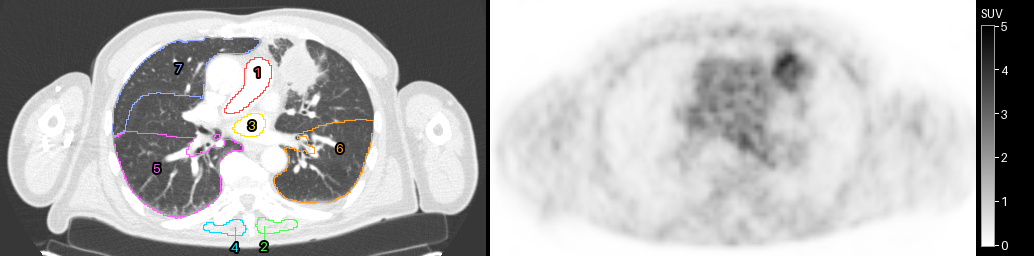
18F-FDG PET/CT, transverse slice (lung window); left: CT; right: PET, darker meaning more uptake.
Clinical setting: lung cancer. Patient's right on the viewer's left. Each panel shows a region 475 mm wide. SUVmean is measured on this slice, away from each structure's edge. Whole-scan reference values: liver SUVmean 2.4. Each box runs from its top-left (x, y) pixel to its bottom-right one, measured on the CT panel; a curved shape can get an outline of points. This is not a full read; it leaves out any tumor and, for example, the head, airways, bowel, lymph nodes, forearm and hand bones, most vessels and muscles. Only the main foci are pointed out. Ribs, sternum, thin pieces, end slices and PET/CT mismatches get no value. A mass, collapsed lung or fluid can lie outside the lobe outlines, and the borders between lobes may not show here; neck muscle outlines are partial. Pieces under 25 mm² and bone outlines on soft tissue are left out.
Chest.
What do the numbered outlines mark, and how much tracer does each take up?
1: pulmonary artery, SUVmean 2.1, similar to the liver
2: left deep back muscles, SUVmean 0.7
3: left atrium, SUVmean 2.2, similar to the liver
4: right deep back muscles, SUVmean 0.8
5: right lower lobe, SUVmean 0.5, well below the liver
6: left lower lobe, SUVmean 0.6, well below the liver
7: right upper lobe, SUVmean 0.5, well below the liver
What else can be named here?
Right middle lobe: (126, 93) to (202, 136); SUVmean 0.4, well below the liver
Left upper lobe: (275, 39) to (373, 133) and (269, 37) to (293, 64); SUVmean 0.6, well below the liver
Aorta: (207, 57) to (242, 93) and (261, 147) to (286, 172); SUVmean 2.0, below the liver
Left humerus: (426, 113) to (450, 144); SUVmean 0.7
Right humerus: (39, 105) to (64, 140); SUVmean 0.7
Sternum: (224, 23) to (255, 36)
Vertebrae (parts of two levels): (221, 153) to (262, 178) and outline (254, 188) (259, 188) (262, 199) (282, 213) (279, 219) (254, 209) (257, 197) (246, 190) (237, 197) (242, 210) (223, 223) (215, 223) (218, 211) (232, 203) (235, 190) and (244, 214) to (254, 235)
Right ribs: (124, 56) to (143, 81) and (106, 111) to (111, 133) and (109, 153) to (119, 173) and (123, 187) to (143, 215) and outline (226, 187) (230, 199) (213, 216) (185, 227) (174, 229) (163, 226) (163, 222) (183, 219) (204, 210) (222, 195)
Left ribs: (303, 28) to (320, 41) and (352, 60) to (370, 86) and (375, 111) to (380, 130) and (367, 147) to (376, 167) and (344, 180) to (363, 207) and outline (267, 184) (277, 196) (291, 204) (331, 215) (326, 218) (306, 218) (285, 213) (264, 197) (263, 189)
A focus of increased uptake lies in the chest, left of the midline, next to the left upper lobe, at (285, 54) to (304, 74); peak SUV 4.2 in this picture.